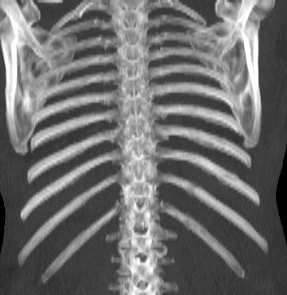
Thick-slab coronal CT projection of the posterior ribs.
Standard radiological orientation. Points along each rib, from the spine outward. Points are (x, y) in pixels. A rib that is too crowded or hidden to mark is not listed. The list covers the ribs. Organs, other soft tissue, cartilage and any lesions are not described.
Right 1st rib: (80, 14)
Right 2nd rib: (99, 5)
Right 3rd rib: (101, 24) (80, 26)
Right 4th rib: (102, 41) (81, 45)
Right 5th rib: (103, 59) (82, 62)
Right 6th rib: (103, 76) (83, 81) (62, 88)
Right 7th rib: (105, 97) (84, 100) (64, 105)
Right 8th rib: (106, 115) (86, 120) (66, 127)
Right 9th rib: (108, 135) (88, 143) (67, 154)
Right 10th rib: (109, 155) (88, 166) (68, 179)
Right 11th rib: (109, 180) (89, 193) (68, 208)
Right 12th rib: (110, 213) (90, 230) (69, 249)
Left 2nd rib: (157, 3) (178, 8)
Left 3rd rib: (158, 21) (179, 21)
Left 4th rib: (160, 38) (181, 36)
Left 5th rib: (161, 52) (182, 51)
Left 6th rib: (161, 70) (182, 66) (203, 71)
Left 7th rib: (162, 89) (183, 87) (204, 90)
Left 8th rib: (164, 110) (185, 110) (206, 114)
Left 9th rib: (166, 131) (187, 133) (208, 140)
Left 10th rib: (167, 153) (188, 156) (209, 167)
Left 11th rib: (168, 176) (189, 187) (210, 200)
Left 12th rib: (169, 208) (190, 222) (211, 240)